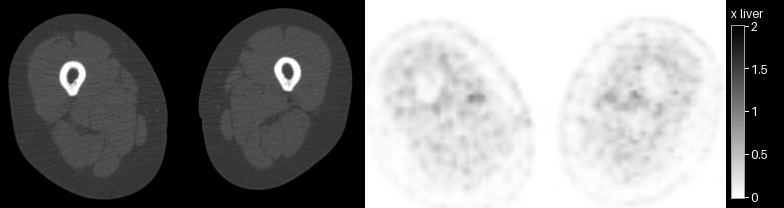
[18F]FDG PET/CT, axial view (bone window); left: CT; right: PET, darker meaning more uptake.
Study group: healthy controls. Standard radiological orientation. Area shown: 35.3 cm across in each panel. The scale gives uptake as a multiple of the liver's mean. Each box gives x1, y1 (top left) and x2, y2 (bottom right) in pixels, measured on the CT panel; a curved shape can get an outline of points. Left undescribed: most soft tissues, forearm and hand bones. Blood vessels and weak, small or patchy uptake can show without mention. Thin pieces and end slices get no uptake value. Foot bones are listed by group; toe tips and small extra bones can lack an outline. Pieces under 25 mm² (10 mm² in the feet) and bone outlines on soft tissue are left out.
The slice passes through the thighs.
Left femur x1=273 y1=55 x2=301 y2=91: mean uptake 0.1 times the liver's. Right femur x1=58 y1=59 x2=86 y2=96: mean uptake 0.2 times the liver's.